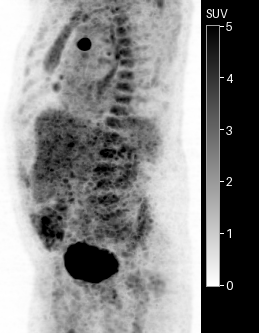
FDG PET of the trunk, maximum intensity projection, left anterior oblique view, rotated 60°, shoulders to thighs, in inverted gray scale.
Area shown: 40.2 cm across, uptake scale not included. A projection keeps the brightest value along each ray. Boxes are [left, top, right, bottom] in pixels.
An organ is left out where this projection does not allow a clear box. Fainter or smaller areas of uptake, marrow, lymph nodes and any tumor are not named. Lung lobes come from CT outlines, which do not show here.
Liver [28, 107, 90, 210]: projected value about SUV 3.4. The spleen is at [110, 115, 162, 167], projected value about SUV 2.7. The right kidney is at [65, 130, 102, 185], peak SUV 4.6 in this picture. Left kidney, [106, 140, 144, 194], peak above SUV 5, the top of the scale. Urinary bladder, [62, 239, 120, 287], peak above SUV 5, the top of the scale.
There is a focus of increased uptake in the right lung field, in or next to the right upper lobe (peak above SUV 5, the top of the scale), at [76, 37, 91, 50]. A focus of increased uptake lies over the spine, at [99, 148, 116, 158]; peak above SUV 5, the top of the scale. Focal uptake in the chest, left of the midline, at [113, 44, 120, 60]: peak above SUV 5, the top of the scale. There is a focus of increased uptake in the chest, near the midline (peak SUV 4.4 in this picture), at [97, 68, 115, 95].
Further increased uptake at [39, 214, 55, 243], [55, 229, 64, 242] and [55, 205, 66, 212] (highest among them: peak above SUV 5, the top of the scale) lies outside the named organs, though on this projection it may overlap them.